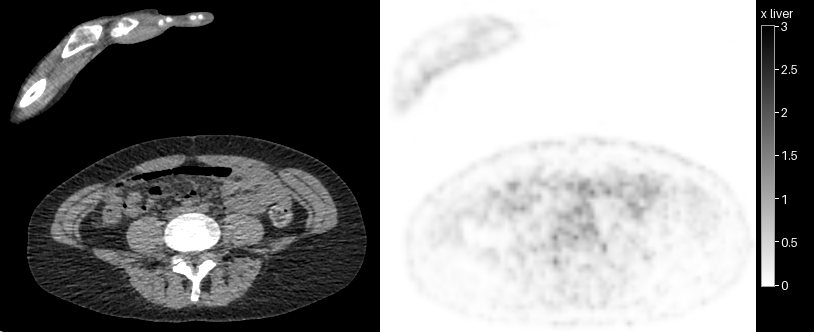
PET/CT with FDG, axial view; CT on the left, PET in inverted gray scale on the right.
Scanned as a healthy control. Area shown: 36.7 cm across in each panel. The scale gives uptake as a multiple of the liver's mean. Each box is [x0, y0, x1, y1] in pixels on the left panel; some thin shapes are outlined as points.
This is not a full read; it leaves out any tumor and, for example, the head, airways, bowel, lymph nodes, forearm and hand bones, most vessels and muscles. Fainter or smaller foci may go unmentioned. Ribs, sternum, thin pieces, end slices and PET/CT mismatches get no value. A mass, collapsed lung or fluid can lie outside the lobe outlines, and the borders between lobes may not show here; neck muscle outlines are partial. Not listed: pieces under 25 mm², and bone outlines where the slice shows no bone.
Abdominal level.
Anatomy and uptake:
- Left common iliac artery: [199, 203, 208, 212]
- Right common iliac artery: [181, 200, 191, 209]
- Left common iliac vein: [182, 206, 200, 210]
- Right common iliac vein: [167, 208, 180, 218]
- Left deep back muscles: [204, 262, 257, 304]; mean uptake 0.2 times the liver's
- Right deep back muscles: [130, 270, 189, 306]; mean uptake 0.2 times the liver's
- Left psoas: [224, 213, 260, 242]; mean uptake 0.3 times the liver's
- Right psoas: [127, 217, 163, 253]; mean uptake 0.3 times the liver's
- Vertebrae (parts of two levels): [164, 214, 220, 250] and [172, 257, 178, 262] and outline 207,260 211,260 214,266 198,280 198,296 197,299 192,299 193,280 173,268 183,262 189,268 191,275 197,277 199,267; mean uptake 0.8 times the liver's